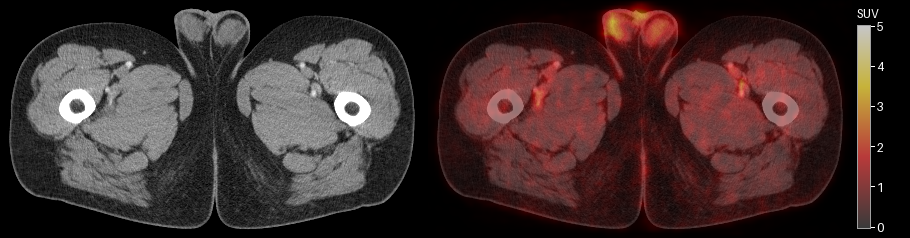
[18F]FDG PET/CT, axial slice; left: CT; right: fused PET/CT.
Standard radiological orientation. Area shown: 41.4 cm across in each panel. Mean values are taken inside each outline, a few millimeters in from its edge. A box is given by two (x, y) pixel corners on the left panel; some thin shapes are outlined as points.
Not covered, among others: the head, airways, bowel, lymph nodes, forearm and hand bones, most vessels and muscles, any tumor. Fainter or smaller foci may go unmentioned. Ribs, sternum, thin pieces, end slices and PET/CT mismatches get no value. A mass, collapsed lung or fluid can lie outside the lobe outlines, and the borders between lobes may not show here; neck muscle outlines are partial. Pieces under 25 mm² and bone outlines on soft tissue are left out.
Upper thighs.
[{"structure": "left gluteus maximus", "location": "(301, 142)-(363, 197)", "uptake": "mean SUV 0.6"}, {"structure": "right gluteus maximus", "location": "(63, 141)-(145, 201)", "uptake": "mean SUV 0.6"}, {"structure": "left femur", "location": "(335, 91)-(370, 125)", "uptake": "mean SUV 0.8"}, {"structure": "right femur", "location": "(59, 89)-(94, 123)", "uptake": "mean SUV 0.9"}]